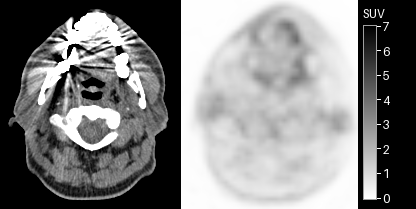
FDG PET/CT, transverse slice; left: CT; right: PET, darker meaning more uptake.
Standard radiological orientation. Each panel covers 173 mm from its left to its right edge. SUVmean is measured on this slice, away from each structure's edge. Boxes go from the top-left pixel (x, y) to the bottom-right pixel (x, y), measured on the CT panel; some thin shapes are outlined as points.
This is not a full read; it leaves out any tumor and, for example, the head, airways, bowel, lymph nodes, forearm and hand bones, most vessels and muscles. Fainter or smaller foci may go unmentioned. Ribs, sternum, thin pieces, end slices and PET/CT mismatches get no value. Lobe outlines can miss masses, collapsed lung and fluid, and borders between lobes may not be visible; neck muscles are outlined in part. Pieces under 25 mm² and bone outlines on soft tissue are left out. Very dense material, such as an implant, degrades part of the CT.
Level of the upper cervical spine.
[{"structure": "cervical vertebrae (parts of two levels)", "location": "(81, 105) to (109, 120) and outline (72, 108) (80, 108) (80, 121) (75, 130) (86, 144) (97, 144) (110, 133) (115, 133) (115, 137) (97, 149) (87, 149) (76, 143) (63, 127) (50, 121) (53, 115) (58, 115) (66, 125) (66, 116) and (107, 111) to (118, 127)"}]
There is a focus of increased uptake at the level of the upper neck, over 4 cm in front of the spine (SUV up to 4.0 here), at (97, 21) to (119, 46). A focus of increased uptake lies at the level of the upper neck, left of the midline, in front of the spine, at (106, 56) to (127, 86); SUV up to 3.7 here. There is a focus of increased uptake at the level of the upper neck, near the midline, in front of the spine (SUV up to 3.2 here), at (73, 72) to (90, 85).